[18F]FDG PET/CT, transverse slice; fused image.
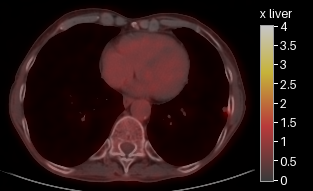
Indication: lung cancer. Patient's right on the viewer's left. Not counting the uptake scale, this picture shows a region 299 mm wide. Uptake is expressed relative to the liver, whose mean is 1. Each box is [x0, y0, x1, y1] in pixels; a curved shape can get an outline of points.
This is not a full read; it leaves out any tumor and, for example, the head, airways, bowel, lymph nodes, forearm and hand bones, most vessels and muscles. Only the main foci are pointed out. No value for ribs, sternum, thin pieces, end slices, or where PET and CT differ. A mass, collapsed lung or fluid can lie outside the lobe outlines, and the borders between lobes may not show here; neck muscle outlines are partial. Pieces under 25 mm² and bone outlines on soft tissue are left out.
Chest.
| Structure | Location | Uptake |
|---|---|---|
| left lower lobe | [147, 66, 227, 165] | mean uptake 0.2 times the liver's |
| right lower lobe | [24, 80, 122, 165] | mean uptake 0.2 times the liver's |
| right middle lobe | [27, 23, 118, 84] | mean uptake 0.2 times the liver's |
| left upper lobe | [174, 28, 222, 75] | mean uptake 0.1 times the liver's |
| myocardium | outline 172,44 178,44 187,51 190,59 189,73 177,94 161,98 157,93 173,88 182,75 184,61 181,53 172,50 147,63 139,72 137,66 155,50 | - |
| left atrium | [126, 76, 156, 94] | mean uptake 0.7 times the liver's |
| right atrium | [99, 44, 135, 86] | mean uptake 0.7 times the liver's |
| left ventricle | [140, 51, 183, 92] | mean uptake 0.7 times the liver's |
| right ventricle | [119, 33, 174, 66] | mean uptake 0.7 times the liver's |
| aorta | [131, 99, 150, 118] | mean uptake 0.7 times the liver's |
| left deep back muscles | [130, 161, 168, 176] | mean uptake 0.3 times the liver's |
| right deep back muscles | [86, 161, 121, 176] | mean uptake 0.3 times the liver's |
| vertebrae (parts of two levels) | [109, 116, 144, 156] and [118, 158, 134, 171] | mean uptake 0.7 times the liver's |
| right ribs | [26, 57, 35, 71] and [19, 85, 25, 101] and [22, 118, 29, 139] and [89, 140, 109, 160] and [47, 162, 73, 173] | - |
| left ribs | [198, 28, 219, 48] and [225, 69, 232, 82] and [227, 97, 233, 113] and [217, 128, 226, 147] and [145, 142, 160, 161] and [177, 163, 197, 172] | - |